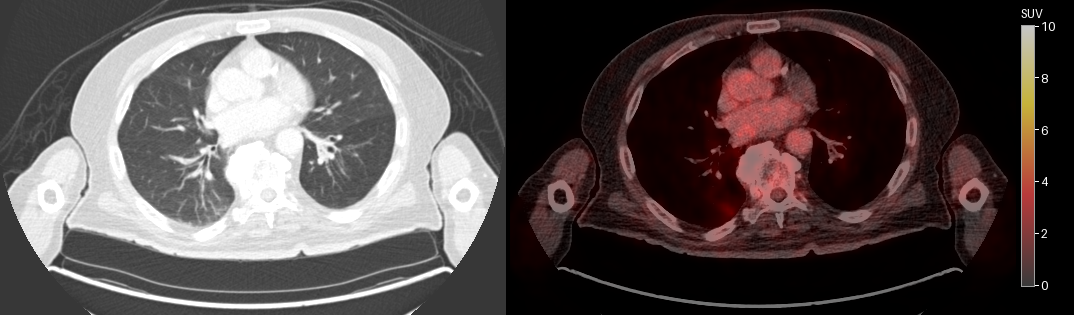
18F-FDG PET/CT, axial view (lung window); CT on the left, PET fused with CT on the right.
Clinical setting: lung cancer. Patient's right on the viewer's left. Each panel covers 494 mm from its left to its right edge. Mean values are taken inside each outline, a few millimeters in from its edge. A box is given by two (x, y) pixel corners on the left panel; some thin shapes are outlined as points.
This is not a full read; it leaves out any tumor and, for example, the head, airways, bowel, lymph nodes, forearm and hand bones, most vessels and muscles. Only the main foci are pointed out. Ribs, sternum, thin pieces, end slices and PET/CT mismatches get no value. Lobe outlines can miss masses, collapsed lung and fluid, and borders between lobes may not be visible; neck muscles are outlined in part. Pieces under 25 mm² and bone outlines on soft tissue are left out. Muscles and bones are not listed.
Thoracic level.
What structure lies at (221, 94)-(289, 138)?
Left atrium, SUVmean 2.5.
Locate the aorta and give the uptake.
At (216, 68)-(257, 99) and (275, 128)-(302, 155); SUVmean 2.6.
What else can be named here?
Myocardium: (276, 71)-(306, 99); SUVmean 1.2
Right lower lobe: (119, 131)-(234, 227); SUVmean 0.7
Right upper lobe: (146, 36)-(245, 86); SUVmean 0.4
Left lower lobe: (299, 111)-(395, 209); SUVmean 0.5
Left upper lobe: (255, 31)-(392, 130); SUVmean 0.5
Right atrium: (207, 88)-(218, 107)
Junction of the right ventricular outflow tract and the main pulmonary artery: (241, 48)-(271, 75); SUVmean 2.0
Right middle lobe: (118, 79)-(214, 144); SUVmean 0.6